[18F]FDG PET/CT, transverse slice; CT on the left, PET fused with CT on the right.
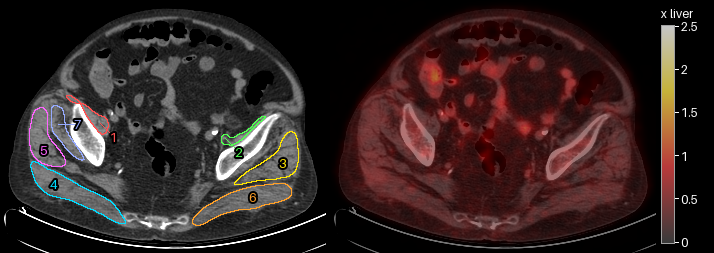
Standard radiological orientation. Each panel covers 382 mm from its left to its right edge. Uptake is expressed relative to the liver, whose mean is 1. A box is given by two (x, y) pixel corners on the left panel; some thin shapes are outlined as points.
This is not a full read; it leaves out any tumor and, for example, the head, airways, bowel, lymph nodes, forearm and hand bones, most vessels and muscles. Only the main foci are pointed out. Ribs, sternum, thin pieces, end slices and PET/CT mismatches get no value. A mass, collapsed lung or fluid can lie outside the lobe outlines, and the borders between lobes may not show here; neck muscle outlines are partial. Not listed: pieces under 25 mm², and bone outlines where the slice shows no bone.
Pelvic level.
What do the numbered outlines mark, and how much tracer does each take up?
1: right iliopsoas muscle, about 0.3 x liver
2: left iliopsoas muscle
3: left gluteus medius, about 0.3 x liver
4: right gluteus maximus, about 0.4 x liver
5: right gluteus medius, about 0.4 x liver
6: left gluteus maximus, about 0.3 x liver
7: right gluteus minimus, about 0.3 x liver
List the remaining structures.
Left external iliac artery: (212, 127)-(217, 134)
Right external iliac artery: (107, 109)-(111, 114)
Left external iliac vein: (205, 131)-(212, 140)
Right external iliac vein: (110, 114)-(117, 122)
Left gluteus minimus: outline (278, 121) (284, 124) (285, 132) (274, 148) (251, 166) (238, 172) (239, 166) (261, 148) (271, 126); about 0.2 x liver
Left pelvic bone: outline (273, 114) (279, 116) (270, 126) (261, 147) (227, 177) (219, 179) (216, 172) (219, 156) (242, 142); about 0.5 x liver
Right iliac bone: (71, 104)-(104, 165); about 0.5 x liver
Sacrum: (125, 213)-(187, 228)